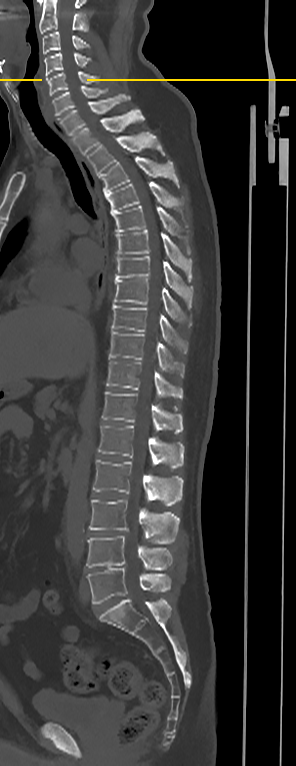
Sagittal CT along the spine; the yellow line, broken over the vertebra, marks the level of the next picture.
Level: C5.
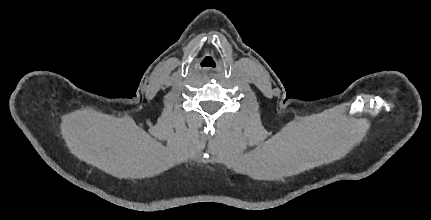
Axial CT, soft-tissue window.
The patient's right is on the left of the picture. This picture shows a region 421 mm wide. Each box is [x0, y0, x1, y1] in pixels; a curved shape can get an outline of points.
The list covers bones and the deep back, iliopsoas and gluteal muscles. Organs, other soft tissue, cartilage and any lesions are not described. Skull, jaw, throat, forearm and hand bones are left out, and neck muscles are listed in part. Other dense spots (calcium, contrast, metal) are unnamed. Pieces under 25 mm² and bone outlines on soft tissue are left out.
Labeled structures:
C5: outline 213,80 229,91 226,94 229,99 233,98 235,89 243,96 235,100 240,103 237,111 226,111 215,120 212,125 214,135 197,111 186,111 181,107 187,99 181,95 187,93 186,86 202,89
Left clavicle: [342, 94, 364, 118]
Left scapula: [368, 91, 397, 124]